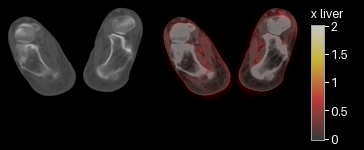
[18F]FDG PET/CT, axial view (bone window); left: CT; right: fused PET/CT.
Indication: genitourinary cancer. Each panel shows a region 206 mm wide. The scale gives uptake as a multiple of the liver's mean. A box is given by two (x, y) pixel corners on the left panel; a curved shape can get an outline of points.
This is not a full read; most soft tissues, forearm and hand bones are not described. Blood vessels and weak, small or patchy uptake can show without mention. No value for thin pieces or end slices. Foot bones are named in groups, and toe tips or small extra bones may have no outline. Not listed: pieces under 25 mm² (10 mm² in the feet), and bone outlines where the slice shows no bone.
The slice passes through the ankles or feet.
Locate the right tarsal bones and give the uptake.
At (14, 23)-(58, 78); mean uptake 0.1 times the liver's.
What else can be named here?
Left tarsal bones: (95, 15)-(134, 79); mean uptake 0.1 times the liver's